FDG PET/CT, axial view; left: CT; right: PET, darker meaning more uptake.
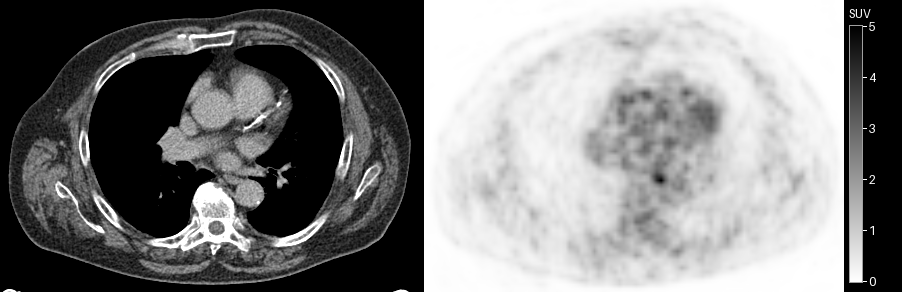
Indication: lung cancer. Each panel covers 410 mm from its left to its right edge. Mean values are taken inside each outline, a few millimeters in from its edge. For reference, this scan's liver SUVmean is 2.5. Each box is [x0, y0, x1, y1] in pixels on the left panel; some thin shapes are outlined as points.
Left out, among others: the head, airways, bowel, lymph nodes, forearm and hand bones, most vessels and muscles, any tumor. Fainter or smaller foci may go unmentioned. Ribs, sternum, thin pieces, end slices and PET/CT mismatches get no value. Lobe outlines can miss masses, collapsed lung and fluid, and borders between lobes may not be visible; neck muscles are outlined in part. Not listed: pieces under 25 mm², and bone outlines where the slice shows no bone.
Chest.
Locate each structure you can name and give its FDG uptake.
[{"structure": "left lower lobe", "location": "[247, 138, 342, 235]", "uptake": "SUVmean 0.7, well below the liver"}, {"structure": "right lower lobe", "location": "[101, 164, 212, 237]", "uptake": "SUVmean 0.6, well below the liver"}, {"structure": "right middle lobe", "location": "[104, 76, 177, 144]"}, {"structure": "left upper lobe", "location": "[235, 45, 342, 164]", "uptake": "SUVmean 0.5, well below the liver"}, {"structure": "right upper lobe", "location": "outline 204,50 211,57 189,85 179,115 170,109 169,98 176,91 176,82 169,75 163,75 146,86 124,86 115,95 103,115 106,131 123,141 157,145 162,163 119,175 101,186 90,157 89,133 93,107 104,84 118,70 141,59 188,56", "uptake": "SUVmean 0.4, well below the liver"}, {"structure": "myocardium", "location": "[270, 104, 289, 124]"}, {"structure": "left atrium", "location": "[221, 153, 229, 161]"}, {"structure": "right atrium", "location": "[187, 85, 199, 100]"}, {"structure": "aorta", "location": "[192, 92, 231, 127] and [235, 179, 263, 206]", "uptake": "SUVmean 2.1, below the liver"}, {"structure": "main pulmonary artery", "location": "[229, 68, 272, 118]", "uptake": "SUVmean 1.8, below the liver"}, {"structure": "pulmonary artery", "location": "[164, 139, 208, 160]", "uptake": "SUVmean 1.9, below the liver"}, {"structure": "left deep back muscles", "location": "[221, 245, 268, 263]", "uptake": "SUVmean 1.1"}, {"structure": "right deep back muscles", "location": "[166, 244, 209, 263]", "uptake": "SUVmean 1.2"}, {"structure": "left scapula", "location": "[355, 166, 378, 198]"}, {"structure": "right scapula", "location": "outline 58,182 66,187 75,198 80,214 90,223 99,226 103,230 102,232 96,230 86,223 78,212 74,201 70,197 61,197 57,193 55,186"}, {"structure": "sternum", "location": "[188, 31, 234, 50]"}, {"structure": "vertebrae (parts of two levels)", "location": "[181, 182, 249, 251] and [210, 244, 220, 254]", "uptake": "SUVmean 1.9"}, {"structure": "right ribs", "location": "[95, 58, 128, 91] and [79, 132, 89, 166] and [93, 195, 122, 229] and outline 194,215 198,220 197,227 177,246 169,248 152,243 155,239 167,238 182,231 191,223"}, {"structure": "left ribs", "location": "[318, 61, 343, 100] and [337, 136, 351, 177] and outline 323,216 325,217 319,228 305,240 285,246 273,244 280,238 302,232 and [236, 219, 243, 230]"}]
There is a focus of increased uptake in the chest, left of the midline, next to the aorta (peak above SUV 5, the top of the scale), at [231, 175, 239, 182].